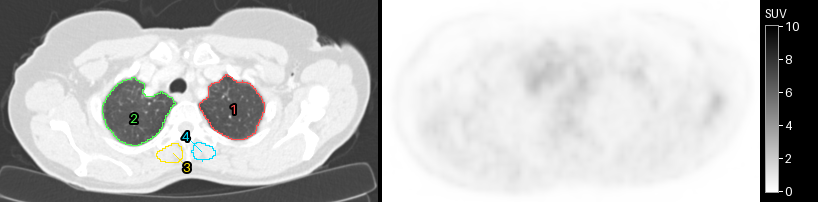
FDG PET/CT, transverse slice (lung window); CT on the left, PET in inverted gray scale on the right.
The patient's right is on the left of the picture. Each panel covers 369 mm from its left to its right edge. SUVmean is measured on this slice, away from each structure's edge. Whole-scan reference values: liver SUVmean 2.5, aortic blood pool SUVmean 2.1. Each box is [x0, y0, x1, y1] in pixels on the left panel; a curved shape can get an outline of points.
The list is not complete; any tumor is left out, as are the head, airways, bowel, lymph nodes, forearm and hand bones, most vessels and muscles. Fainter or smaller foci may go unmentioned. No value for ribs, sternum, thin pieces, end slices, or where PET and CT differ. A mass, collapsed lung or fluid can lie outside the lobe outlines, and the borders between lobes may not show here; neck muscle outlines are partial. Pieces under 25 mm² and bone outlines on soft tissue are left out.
Level of the thoracic inlet.
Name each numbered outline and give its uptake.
1: left upper lobe, SUVmean 0.6, well below the liver
2: right upper lobe, SUVmean 0.6, well below the liver
3: right deep back muscles, SUVmean 0.9
4: left deep back muscles, SUVmean 0.7
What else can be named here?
Left thyroid lobe: [187, 72, 193, 79]
Left clavicle: [194, 45, 219, 64]; SUVmean 1.1
Right clavicle: [149, 43, 171, 61]; SUVmean 1.5
Left humerus: [306, 86, 328, 107]
Left scapula: outline 305,100 324,108 323,115 309,124 309,129 318,139 312,154 306,159 303,158 305,141 300,135 276,145 287,136; SUVmean 0.8
Right scapula: outline 53,120 64,121 68,125 73,142 80,150 90,155 110,156 127,170 109,160 98,158 86,164 86,175 78,175 75,170 81,164 80,157 66,134 52,128
Vertebrae (parts of two levels): [170, 102, 199, 122] and [191, 125, 215, 145] and [157, 126, 179, 147] and [186, 157, 190, 164]; SUVmean 1.3
Right ribs: [116, 62, 138, 81] and [91, 99, 101, 122] and outline 167,128 168,130 156,144 141,152 122,152 106,141 110,139 130,148 131,146 136,148 155,139
Left ribs: [226, 64, 248, 81] and [267, 103, 275, 119] and [248, 130, 267, 144] and [214, 134, 230, 144]